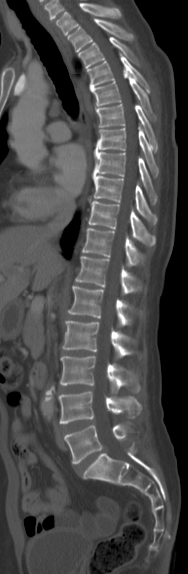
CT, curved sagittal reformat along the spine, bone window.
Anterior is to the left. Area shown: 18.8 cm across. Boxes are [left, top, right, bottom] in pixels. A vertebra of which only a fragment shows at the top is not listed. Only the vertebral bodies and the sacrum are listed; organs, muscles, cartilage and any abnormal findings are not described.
Vertebral bodies, top to bottom:
C7: [47, 0, 60, 15] (only partly shown)
T1: [57, 14, 75, 31]
T2: [70, 29, 89, 48]
T3: [81, 46, 101, 65]
T4: [90, 63, 111, 83]
T5: [94, 84, 119, 104]
T6: [98, 106, 123, 126]
T7: [97, 129, 125, 149]
T8: [97, 153, 125, 174]
T9: [95, 177, 122, 200]
T10: [90, 203, 118, 227]
T11: [84, 229, 113, 255]
T12: [78, 258, 106, 284]
L1: [72, 288, 102, 315]
L2: [64, 321, 97, 350]
L3: [61, 357, 94, 384]
L4: [59, 393, 93, 422]
L5: [66, 427, 100, 461]
Sacrum and coccyx: [82, 446, 166, 550]